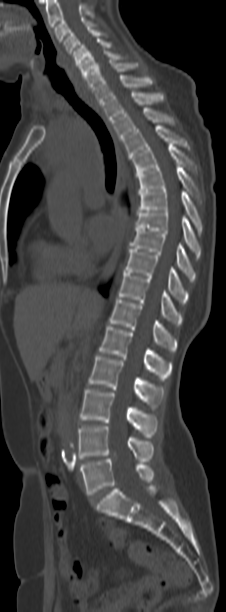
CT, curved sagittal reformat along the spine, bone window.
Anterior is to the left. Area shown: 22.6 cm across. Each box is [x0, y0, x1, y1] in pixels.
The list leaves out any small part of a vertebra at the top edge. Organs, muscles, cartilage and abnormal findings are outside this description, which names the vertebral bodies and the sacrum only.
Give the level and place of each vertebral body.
The vertebral bodies shown are:
C2: [45, 0, 63, 26] (cut by the top edge)
C3: [56, 24, 68, 37]
C4: [65, 37, 76, 48]
C5: [73, 48, 86, 60]
C6: [80, 59, 94, 72]
C7: [86, 70, 100, 83]
T1: [95, 85, 109, 99]
T2: [104, 100, 121, 116]
T3: [114, 117, 133, 134]
T4: [125, 133, 145, 153]
T5: [134, 151, 156, 171]
T6: [139, 171, 163, 191]
T7: [142, 192, 166, 209]
T8: [137, 213, 167, 230]
T9: [134, 231, 163, 251]
T10: [128, 250, 157, 275]
T11: [120, 276, 148, 299]
T12: [111, 300, 141, 326]
L1: [101, 327, 130, 355]
L2: [90, 357, 121, 385]
L3: [81, 390, 112, 419]
L4: [78, 426, 108, 455]
L5: [81, 459, 113, 492]
Sacrum and coccyx: [96, 483, 213, 602]